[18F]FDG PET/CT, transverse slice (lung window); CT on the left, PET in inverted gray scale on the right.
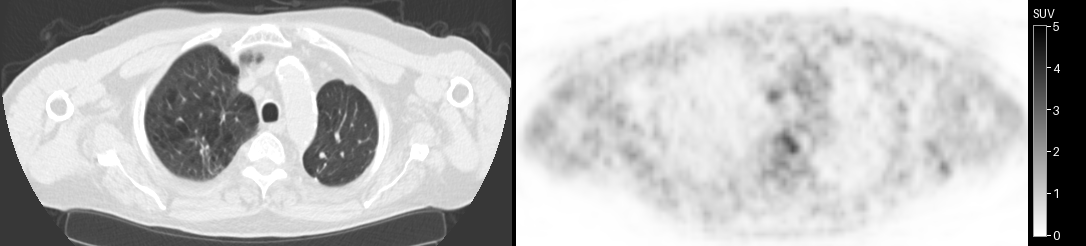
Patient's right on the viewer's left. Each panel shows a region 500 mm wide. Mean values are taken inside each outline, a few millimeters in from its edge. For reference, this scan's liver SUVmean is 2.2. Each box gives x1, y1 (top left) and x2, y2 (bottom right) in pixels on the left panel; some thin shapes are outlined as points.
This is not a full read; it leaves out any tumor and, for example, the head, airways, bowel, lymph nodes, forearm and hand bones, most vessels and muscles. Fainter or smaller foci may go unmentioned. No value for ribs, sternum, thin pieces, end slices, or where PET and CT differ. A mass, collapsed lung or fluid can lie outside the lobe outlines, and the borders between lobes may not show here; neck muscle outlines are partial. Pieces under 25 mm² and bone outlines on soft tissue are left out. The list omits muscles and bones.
The slice passes through the chest.
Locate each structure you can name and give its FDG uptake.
On this slice:
Left upper lobe: x1=303 y1=80 x2=377 y2=186; SUVmean 0.4, well below the liver
Right upper lobe: x1=144 y1=44 x2=257 y2=182 and x1=240 y1=55 x2=253 y2=63; SUVmean 0.4, well below the liver
Aorta: x1=277 y1=61 x2=314 y2=143; SUVmean 1.3, below the liver